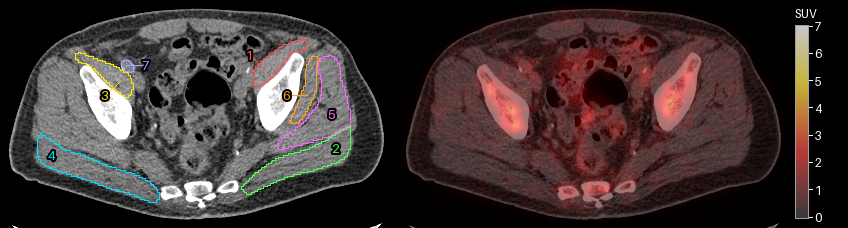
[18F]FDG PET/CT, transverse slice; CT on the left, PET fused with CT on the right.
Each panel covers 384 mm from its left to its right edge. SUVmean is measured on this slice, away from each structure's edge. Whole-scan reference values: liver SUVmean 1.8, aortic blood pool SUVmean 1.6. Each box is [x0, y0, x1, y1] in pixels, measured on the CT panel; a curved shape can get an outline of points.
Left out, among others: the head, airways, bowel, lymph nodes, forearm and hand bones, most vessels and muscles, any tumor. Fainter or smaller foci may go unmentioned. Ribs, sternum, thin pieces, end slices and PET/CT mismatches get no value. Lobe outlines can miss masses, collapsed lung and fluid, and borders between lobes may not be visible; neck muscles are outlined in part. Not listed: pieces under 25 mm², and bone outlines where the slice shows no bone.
The slice passes through the pelvis.
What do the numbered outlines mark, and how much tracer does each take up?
1: left iliopsoas, SUVmean about 0.8
2: left gluteus maximus, SUVmean about 0.5
3: right iliopsoas, SUVmean about 0.8
4: right gluteus maximus, SUVmean about 0.4
5: left gluteus medius, SUVmean about 0.5
6: left gluteus minimus, SUVmean about 0.6
7: right external iliac artery
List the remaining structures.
Left external iliac artery: [244, 64, 253, 80]
Left external iliac vein: [234, 73, 248, 99]
Right iliac vein: [132, 72, 143, 91]
Right gluteus medius: [37, 70, 83, 148]; SUVmean about 0.6
Right gluteus minimus: outline 64,67 71,67 76,72 83,103 105,130 106,136 87,129 67,105; SUVmean about 0.6
Left ilium: [257, 53, 304, 129]; SUVmean about 2.1
Right ilium: [80, 66, 131, 139]; SUVmean about 2.1
Sacrum: [184, 181, 214, 206] and [161, 186, 182, 199] and [217, 181, 237, 192]; SUVmean about 1.7